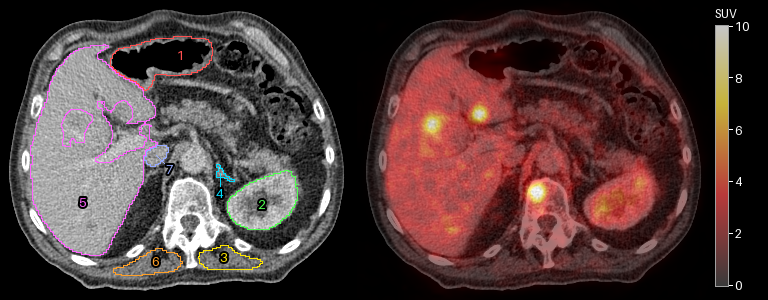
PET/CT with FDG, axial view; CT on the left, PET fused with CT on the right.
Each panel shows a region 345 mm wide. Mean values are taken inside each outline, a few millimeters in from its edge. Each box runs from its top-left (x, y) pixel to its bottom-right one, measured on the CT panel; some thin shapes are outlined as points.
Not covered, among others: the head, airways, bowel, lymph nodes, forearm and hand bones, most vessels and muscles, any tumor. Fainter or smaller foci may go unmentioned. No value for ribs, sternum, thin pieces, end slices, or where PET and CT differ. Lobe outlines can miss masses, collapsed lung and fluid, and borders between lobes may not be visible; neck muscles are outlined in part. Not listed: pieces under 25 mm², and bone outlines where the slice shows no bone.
Abdominal level.
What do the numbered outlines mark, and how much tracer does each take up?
1: stomach, SUVmean 0.8
2: left kidney, SUVmean 3.8
3: left deep back muscles, SUVmean 1.0
4: left adrenal gland
5: liver, SUVmean 3.0
6: right deep back muscles, SUVmean 0.9
7: inferior vena cava, SUVmean 2.4
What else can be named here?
Right adrenal gland: (144, 167) to (157, 184)
Pancreas: (166, 101) to (234, 146) and (249, 150) to (280, 170); SUVmean 2.0
Aorta: (179, 147) to (206, 174); SUVmean 2.4
Portal and splenic vein: (96, 130) to (145, 161) and (243, 161) to (255, 166) and (98, 102) to (105, 109); SUVmean 2.4
Vertebrae (parts of two levels): (163, 178) to (228, 247) and (175, 233) to (206, 267); SUVmean 2.0 away from the focus
Right ribs: (32, 96) to (41, 117) and (22, 151) to (28, 170) and (30, 210) to (45, 232) and (127, 245) to (143, 256) and (72, 256) to (95, 264)
Left ribs: (313, 102) to (323, 120) and (327, 147) to (332, 163) and (320, 190) to (329, 215) and (235, 239) to (249, 249) and (280, 241) to (299, 252)
Increased uptake in or close to the left kidney lies at (237, 195) to (254, 217), (253, 191) to (265, 201) and (277, 178) to (288, 189); highest among them: peak SUV 6.2 in this picture.
There is a focus of increased uptake in the spine (peak above SUV 10, the top of the scale), at (168, 181) to (190, 205).
Further areas of uptake in the abdomen or pelvis: (64, 111) to (90, 139) and (111, 103) to (131, 123); highest among them: peak above SUV 10, the top of the scale.